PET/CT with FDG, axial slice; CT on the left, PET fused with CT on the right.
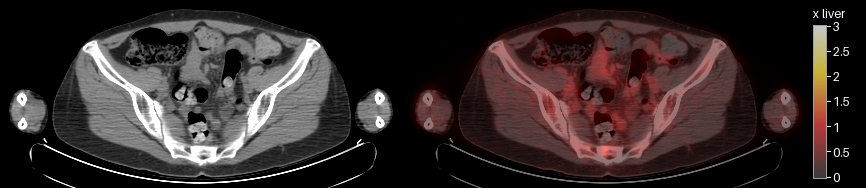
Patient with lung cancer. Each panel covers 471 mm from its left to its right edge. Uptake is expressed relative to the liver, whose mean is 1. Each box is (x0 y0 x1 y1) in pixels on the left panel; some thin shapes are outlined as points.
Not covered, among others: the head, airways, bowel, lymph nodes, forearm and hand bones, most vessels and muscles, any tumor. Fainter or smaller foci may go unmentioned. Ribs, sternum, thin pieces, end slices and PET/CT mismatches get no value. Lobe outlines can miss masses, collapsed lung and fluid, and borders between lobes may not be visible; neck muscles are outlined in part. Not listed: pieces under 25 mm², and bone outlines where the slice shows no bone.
Pelvic level.
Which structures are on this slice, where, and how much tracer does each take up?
[{"structure": "left iliac artery", "location": "(241 74 246 80)"}, {"structure": "left iliac vein", "location": "(243 83 252 93)"}, {"structure": "right iliac vein", "location": "(158 83 167 92)"}, {"structure": "left gluteus maximus", "location": "outline 310,107 316,110 316,123 311,130 248,158 238,157 244,147 275,124", "uptake": "mean uptake 0.2 times the liver's"}, {"structure": "right gluteus maximus", "location": "outline 92,105 107,109 146,137 161,144 170,159 163,160 142,149 101,135 90,122 89,108", "uptake": "mean uptake 0.2 times the liver's"}, {"structure": "left gluteus medius", "location": "outline 322,59 328,65 328,76 321,97 274,118 273,115 283,98 310,79", "uptake": "mean uptake 0.2 times the liver's"}, {"structure": "right gluteus medius", "location": "outline 80,68 118,94 133,111 137,121 128,119 107,105 87,101 79,86", "uptake": "mean uptake 0.3 times the liver's"}, {"structure": "left gluteus minimus", "location": "outline 314,57 316,65 310,77 296,88 280,95 285,87 302,74"}, {"structure": "right gluteus minimus", "location": "outline 87,57 127,95 125,96 95,78 88,70"}, {"structure": "left iliopsoas", "location": "outline 299,47 302,47 301,55 269,87 257,89 247,80 246,75 251,68 269,70 283,65 294,56", "uptake": "mean uptake 0.2 times the liver's"}, {"structure": "right iliopsoas", "location": "(109 59 162 90)", "uptake": "mean uptake 0.3 times the liver's"}, {"structure": "left ilium", "location": "outline 308,39 317,42 319,47 311,54 301,75 276,94 265,121 256,131 248,133 249,113 256,99 291,70 303,54", "uptake": "mean uptake 0.5 times the liver's"}, {"structure": "right ilium", "location": "outline 92,41 96,42 100,53 120,76 154,102 153,109 160,123 160,136 151,134 137,116 130,93 105,76 93,57 83,51 83,47", "uptake": "mean uptake 0.6 times the liver's"}, {"structure": "sacrum", "location": "outline 163,122 170,137 184,145 183,149 187,152 190,147 205,146 215,148 215,152 219,154 243,131 244,135 242,144 232,157 221,157 200,164 185,157 172,156 164,143 and (155 103 161 117)", "uptake": "mean uptake 0.6 times the liver's"}]